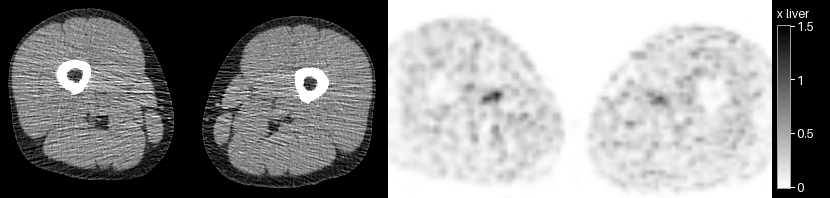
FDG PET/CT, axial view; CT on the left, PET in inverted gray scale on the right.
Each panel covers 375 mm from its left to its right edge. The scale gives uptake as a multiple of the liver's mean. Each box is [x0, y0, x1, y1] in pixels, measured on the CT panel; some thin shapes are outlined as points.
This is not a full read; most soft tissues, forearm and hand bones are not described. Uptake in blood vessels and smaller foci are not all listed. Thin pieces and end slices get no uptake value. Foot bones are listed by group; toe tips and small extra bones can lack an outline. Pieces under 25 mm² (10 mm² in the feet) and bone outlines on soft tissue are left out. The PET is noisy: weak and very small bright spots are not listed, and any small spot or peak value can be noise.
Thigh level.
Outlined structures:
- Left femur: [294, 67, 328, 103]; mean uptake 0.2 times the liver's
- Right femur: [56, 59, 90, 94]; mean uptake 0.2 times the liver's